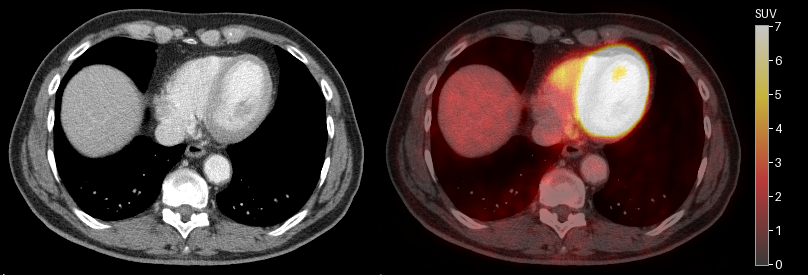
[18F]FDG PET/CT, axial view; left: CT; right: fused PET/CT.
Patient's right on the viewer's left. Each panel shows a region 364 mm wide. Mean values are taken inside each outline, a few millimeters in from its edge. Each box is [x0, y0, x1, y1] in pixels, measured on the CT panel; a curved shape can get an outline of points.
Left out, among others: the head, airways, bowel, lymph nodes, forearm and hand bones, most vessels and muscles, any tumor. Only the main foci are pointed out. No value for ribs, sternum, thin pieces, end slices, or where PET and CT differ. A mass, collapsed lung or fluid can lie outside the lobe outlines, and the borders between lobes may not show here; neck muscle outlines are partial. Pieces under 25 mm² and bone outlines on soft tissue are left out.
Level of the lung bases and upper abdomen.
On this slice:
- Liver: [62, 65, 139, 155]; SUVmean 1.8
- Left lower lobe: [217, 99, 327, 227]; SUVmean 0.6
- Right lower lobe: outline 68,71 73,73 62,88 59,124 68,144 77,153 91,159 112,156 136,136 149,137 168,148 184,145 179,160 162,177 161,187 152,203 132,217 121,220 93,217 74,201 63,183 54,155 54,119 57,90; SUVmean 0.6
- Right middle lobe: [69, 37, 155, 90]; SUVmean 0.5
- Left upper lobe: [274, 47, 322, 109]; SUVmean 0.3
- Myocardium: outline 240,54 255,54 269,65 273,96 269,110 258,126 228,140 208,129 202,111 217,77; above SUV 7, the top of the scale
- Right atrium: [154, 93, 193, 132]; SUVmean 1.5
- Left ventricle: [220, 61, 265, 123]; above SUV 7, the top of the scale
- Right ventricle: [166, 54, 236, 118]; SUVmean 5.5
- Aorta: [203, 154, 230, 183]; SUVmean 1.3
- Inferior vena cava: [156, 124, 184, 146]; SUVmean 1.6
- Left deep back muscles: [191, 228, 250, 252]; SUVmean 0.6
- Right deep back muscles: [119, 224, 178, 249]; SUVmean 0.6
- Vertebra: [163, 174, 207, 207] and [163, 213, 209, 237]; SUVmean 1.1
- Right ribs: [68, 44, 87, 60] and [49, 76, 58, 93] and [48, 110, 53, 130] and [48, 151, 58, 181] and [76, 210, 108, 227]
- Left ribs: [288, 47, 307, 63] and [322, 81, 332, 100] and [327, 117, 333, 136] and [319, 157, 329, 186] and [268, 211, 306, 235]